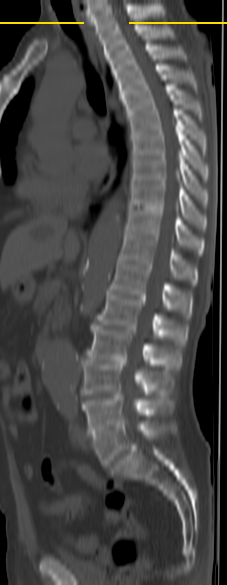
Sagittal CT along the spine; the yellow line, broken over the vertebra, marks the level of the next picture.
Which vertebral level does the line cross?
Level: T1.
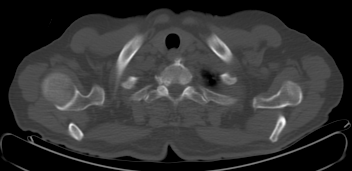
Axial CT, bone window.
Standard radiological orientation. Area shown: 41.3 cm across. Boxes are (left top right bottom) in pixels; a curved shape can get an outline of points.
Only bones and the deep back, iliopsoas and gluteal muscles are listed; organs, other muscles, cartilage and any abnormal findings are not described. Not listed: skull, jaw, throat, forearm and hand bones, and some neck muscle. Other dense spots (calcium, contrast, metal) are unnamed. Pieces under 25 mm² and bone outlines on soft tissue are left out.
[{"structure": "T1", "location": "(159 61 191 84)"}, {"structure": "part of T2", "location": "(181 86 205 104) and (145 85 167 102)"}, {"structure": "left rib 1", "location": "(220 65 236 84)"}, {"structure": "left rib 2", "location": "(201 89 235 104)"}, {"structure": "right rib 1", "location": "(117 73 138 88)"}, {"structure": "right rib 2", "location": "(134 87 147 99)"}, {"structure": "left clavicle", "location": "(208 35 232 63)"}, {"structure": "right clavicle", "location": "(117 35 142 75)"}, {"structure": "right humerus", "location": "(41 72 76 108)"}, {"structure": "left scapula", "location": "outline 285,81 291,81 299,87 302,99 298,104 286,106 282,110 285,126 277,139 272,141 270,135 276,124 277,113 271,108 254,107 253,99 257,96 272,96"}, {"structure": "right scapula", "location": "(61 85 104 110) and (67 122 82 139)"}, {"structure": "left paraspinal muscles", "location": "(180 101 203 124)"}, {"structure": "right paraspinal muscles", "location": "(146 99 170 122)"}]